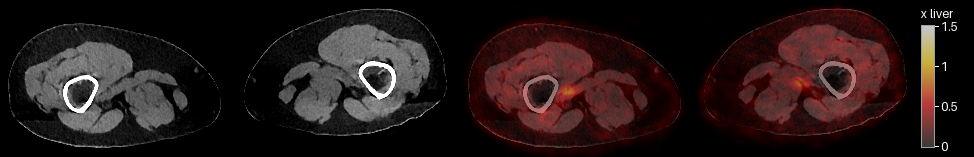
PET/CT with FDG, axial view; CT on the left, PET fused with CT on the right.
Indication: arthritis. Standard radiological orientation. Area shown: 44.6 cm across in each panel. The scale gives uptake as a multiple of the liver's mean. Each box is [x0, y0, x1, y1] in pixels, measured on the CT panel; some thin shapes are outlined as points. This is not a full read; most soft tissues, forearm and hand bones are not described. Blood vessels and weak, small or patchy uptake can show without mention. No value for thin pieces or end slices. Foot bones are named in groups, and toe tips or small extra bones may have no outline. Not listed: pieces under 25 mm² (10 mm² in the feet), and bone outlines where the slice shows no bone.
Thighs.
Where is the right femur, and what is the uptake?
At [63, 74, 97, 112]; mean uptake 0.1 times the liver's.
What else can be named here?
Left femur: [359, 61, 397, 98]; mean uptake 0.1 times the liver's